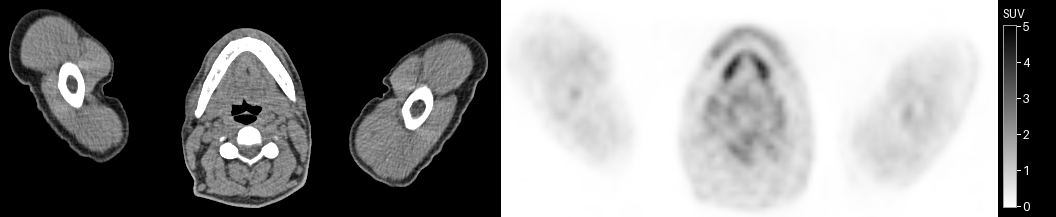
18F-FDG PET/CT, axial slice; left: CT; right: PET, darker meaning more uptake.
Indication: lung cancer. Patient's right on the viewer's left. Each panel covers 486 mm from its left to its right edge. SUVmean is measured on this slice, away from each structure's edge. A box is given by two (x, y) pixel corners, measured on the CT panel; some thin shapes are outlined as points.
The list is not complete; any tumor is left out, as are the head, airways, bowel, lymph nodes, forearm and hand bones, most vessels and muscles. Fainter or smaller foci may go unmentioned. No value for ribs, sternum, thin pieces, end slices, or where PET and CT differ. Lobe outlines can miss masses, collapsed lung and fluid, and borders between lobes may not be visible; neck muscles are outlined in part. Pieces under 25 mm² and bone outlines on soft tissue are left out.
Level of the middle cervical spine.
The left humerus is at (402, 86)-(432, 129), SUVmean 1.0. Right humerus (58, 62)-(84, 108): SUVmean 1.0. The cervical vertebrae (parts of two levels) are at (239, 127)-(260, 143) and (221, 143)-(237, 157) and (239, 143)-(277, 163) and (225, 152)-(237, 157) and (264, 153)-(275, 157).
There is a focus of increased uptake at the level of the middle of the neck, over 4 cm in front of the spine (peak SUV 4.4 in this picture), at (223, 57)-(238, 79). There is a focus of increased uptake at the level of the middle of the neck, over 4 cm in front of the spine (peak SUV 4.2 in this picture), at (253, 58)-(266, 79).